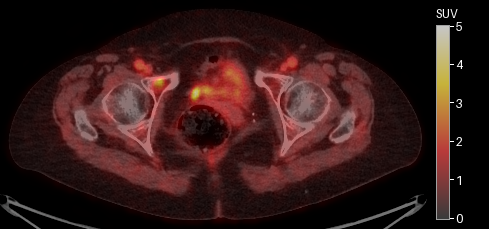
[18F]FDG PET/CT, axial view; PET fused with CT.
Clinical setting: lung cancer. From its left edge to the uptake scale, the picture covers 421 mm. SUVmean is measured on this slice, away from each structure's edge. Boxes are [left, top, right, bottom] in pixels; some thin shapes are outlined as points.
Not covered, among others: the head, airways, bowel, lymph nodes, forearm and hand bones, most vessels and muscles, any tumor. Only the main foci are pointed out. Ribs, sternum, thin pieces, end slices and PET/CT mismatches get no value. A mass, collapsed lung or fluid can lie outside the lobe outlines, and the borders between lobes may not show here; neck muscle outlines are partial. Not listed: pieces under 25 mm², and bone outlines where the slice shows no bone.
Pelvis.
On this slice:
- Bladder: [225, 62, 252, 103] and [189, 86, 215, 96]; SUV up to 4.4 here
- Left femoral artery: [287, 56, 297, 66]
- Right femoral artery: [134, 60, 143, 69]
- Left femoral vein: [280, 63, 288, 70]
- Right femoral vein: [143, 64, 152, 73]
- Left gluteus maximus: outline 360,138 365,143 354,156 281,187 256,191 246,180 245,171 250,167 272,167 288,159; mean SUV 0.8
- Right gluteus maximus: outline 70,136 127,154 159,170 180,174 186,179 186,187 177,193 169,192 95,166 74,151 69,143; mean SUV 0.9
- Right gluteus medius: [56, 92, 77, 129]; mean SUV 0.8
- Left iliopsoas muscle: [300, 63, 323, 78]; mean SUV 1.0
- Right iliopsoas muscle: [112, 65, 134, 78]
- Left pelvic bone around the acetabulum: outline 257,70 291,77 292,83 280,95 280,105 295,118 313,125 283,155 280,153 284,141 281,117 269,93 255,82; mean SUV 1.0
- Right pelvic bone around the acetabulum: outline 173,72 178,73 178,83 163,95 150,125 150,155 118,127 137,120 150,104 151,95 143,90 140,81; mean SUV 1.3
- Left femur: [286, 79, 330, 124] and [331, 111, 354, 141]; mean SUV 0.5
- Right femur: [101, 81, 145, 124] and [75, 109, 95, 139]; mean SUV 0.5